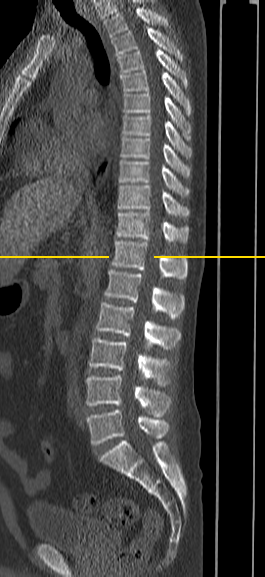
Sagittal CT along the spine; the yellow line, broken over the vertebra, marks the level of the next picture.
The line runs through the body of T12.
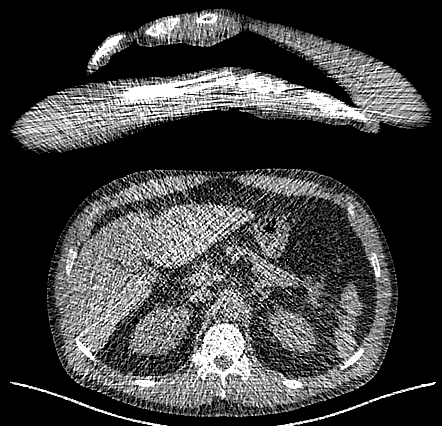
Transverse CT slice, soft-tissue window.
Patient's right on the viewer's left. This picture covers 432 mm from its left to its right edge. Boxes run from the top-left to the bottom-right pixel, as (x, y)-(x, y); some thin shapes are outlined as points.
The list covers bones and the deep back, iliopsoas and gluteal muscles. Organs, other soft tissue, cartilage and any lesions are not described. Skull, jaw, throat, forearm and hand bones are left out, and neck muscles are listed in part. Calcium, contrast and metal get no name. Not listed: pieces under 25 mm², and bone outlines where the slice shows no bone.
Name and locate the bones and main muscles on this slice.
On this slice:
- T12: (198, 324)-(249, 383)
- Left rib 9: (372, 256)-(380, 275)
- Left rib 10: (342, 350)-(363, 368)
- Left rib 11: (284, 381)-(301, 388)
- Right rib 9: (67, 248)-(75, 272)
- Right rib 10: (76, 339)-(92, 358)
- Right rib 11: (136, 381)-(154, 386)
- Right rib 12: (193, 354)-(201, 365)
- Left paraspinal muscles: (228, 375)-(287, 403)
- Right paraspinal muscles: (156, 375)-(217, 403)